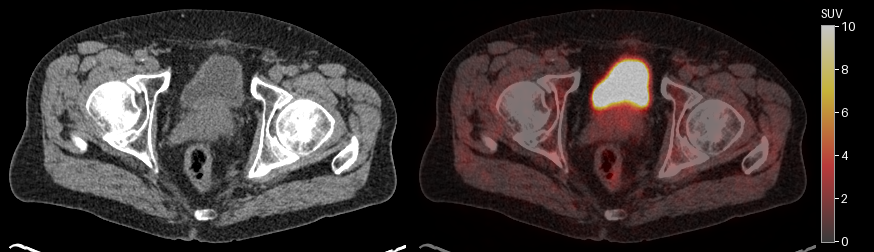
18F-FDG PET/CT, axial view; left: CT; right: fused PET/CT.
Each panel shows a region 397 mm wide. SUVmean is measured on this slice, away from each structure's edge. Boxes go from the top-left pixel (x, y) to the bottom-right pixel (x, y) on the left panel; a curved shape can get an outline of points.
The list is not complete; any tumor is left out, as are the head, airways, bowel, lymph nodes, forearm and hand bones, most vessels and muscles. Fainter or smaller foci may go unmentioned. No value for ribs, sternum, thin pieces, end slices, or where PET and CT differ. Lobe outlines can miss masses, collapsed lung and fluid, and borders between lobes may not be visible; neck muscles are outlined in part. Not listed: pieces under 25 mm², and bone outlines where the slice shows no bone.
Pelvic level.
Structures:
- Bladder: (180, 55) to (244, 110); peak above the display maximum of SUV 10
- Left femoral artery: (285, 64) to (298, 74)
- Right external iliac or femoral artery: (134, 51) to (146, 60)
- Left external iliac or femoral vein: (268, 64) to (284, 82)
- Right external iliac or femoral vein: (143, 57) to (158, 70)
- Left gluteus maximus: (225, 169) to (364, 220); mean SUV 0.7
- Right gluteus maximus: (46, 151) to (173, 219); mean SUV 0.8
- Right gluteus medius: (40, 81) to (73, 147); mean SUV 0.9
- Right gluteus minimus: (66, 101) to (84, 134)
- Left iliopsoas muscle: (293, 72) to (327, 94); mean SUV 0.8
- Right iliopsoas muscle: (94, 49) to (136, 74); mean SUV 0.7
- Left pelvic bone around the acetabulum: (248, 77) to (298, 177); mean SUV 1.1
- Right pelvic bone around the acetabulum: outline (167, 71) (170, 72) (169, 85) (156, 95) (153, 106) (150, 145) (156, 163) (155, 167) (150, 167) (139, 157) (113, 147) (105, 135) (129, 128) (137, 108) (143, 103) (142, 97) (128, 87) (128, 80) (136, 75); mean SUV 1.1
- Coccyx or lowest sacrum: (194, 209) to (210, 219)
- Left femur: (276, 99) to (334, 155) and (333, 136) to (358, 172); mean SUV 0.5
- Right femur: (86, 80) to (140, 133) and (72, 136) to (85, 150); mean SUV 0.5